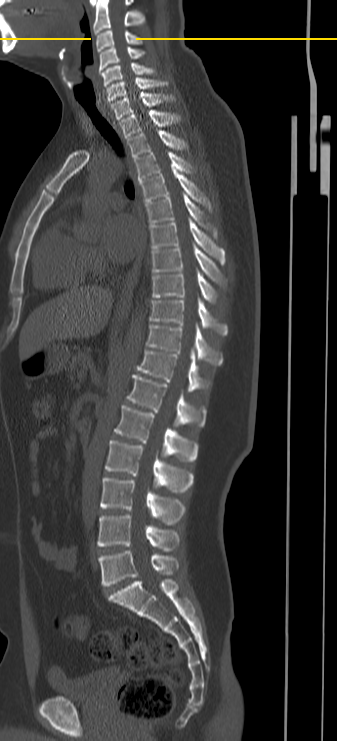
Sagittal CT along the spine; the yellow line, broken over the vertebra, marks the level of the next picture.
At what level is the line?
Level: C3.
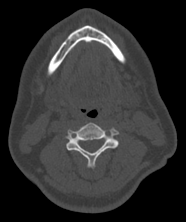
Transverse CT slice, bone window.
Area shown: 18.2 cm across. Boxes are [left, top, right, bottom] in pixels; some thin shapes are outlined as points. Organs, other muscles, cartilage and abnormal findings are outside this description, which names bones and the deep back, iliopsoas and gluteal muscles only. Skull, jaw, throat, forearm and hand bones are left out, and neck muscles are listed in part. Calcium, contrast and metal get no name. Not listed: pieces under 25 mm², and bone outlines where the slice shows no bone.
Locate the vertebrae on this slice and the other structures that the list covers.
C3: [66, 123, 118, 168]